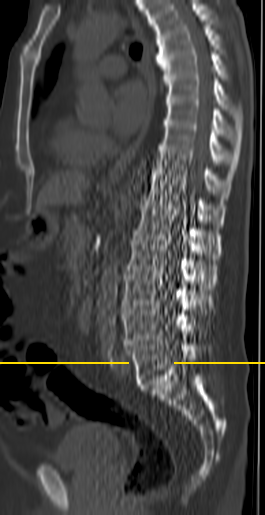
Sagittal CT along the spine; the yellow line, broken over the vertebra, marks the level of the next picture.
The slice is at L5.
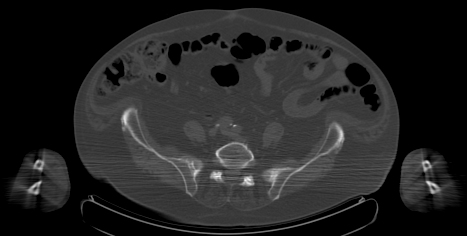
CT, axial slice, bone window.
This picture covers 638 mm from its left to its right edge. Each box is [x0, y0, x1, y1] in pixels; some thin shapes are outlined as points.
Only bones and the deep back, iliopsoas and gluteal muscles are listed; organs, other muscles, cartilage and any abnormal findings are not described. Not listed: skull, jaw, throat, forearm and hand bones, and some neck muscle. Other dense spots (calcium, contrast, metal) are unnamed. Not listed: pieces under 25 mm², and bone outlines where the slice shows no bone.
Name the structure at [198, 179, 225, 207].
Right deep back muscles.
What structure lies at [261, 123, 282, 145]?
Left psoas.
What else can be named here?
Left gluteus medius: outline 331,152 335,157 328,172 295,192 283,192 285,185 293,176
Right iliacus: [151, 141, 180, 155]
Right psoas: [185, 122, 204, 141]
Left ilium: outline 333,122 339,124 343,132 344,139 339,149 319,157 292,174 284,183 278,197 271,199 268,191 275,170 284,167 298,168 311,159 324,143 328,129
Sacrum: [190, 158, 203, 173] and [262, 169, 275, 180]
Right ilium: outline 132,106 136,109 144,138 155,150 167,157 188,157 190,166 196,173 197,187 194,194 191,196 186,192 182,176 171,163 146,149 127,130 122,129 122,114
Left deep back muscles: [234, 189, 266, 210]
Left iliacus: outline 324,131 325,134 322,143 313,154 296,164 287,165 282,163 284,160 299,160 303,158
Right gluteus medius: outline 127,140 132,140 149,155 171,166 179,175 181,185 174,186 139,167 128,150
L5 vertebra: [215, 142, 253, 167] and [213, 176, 222, 181] and [241, 180, 249, 186]